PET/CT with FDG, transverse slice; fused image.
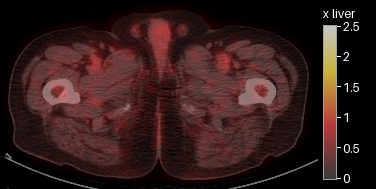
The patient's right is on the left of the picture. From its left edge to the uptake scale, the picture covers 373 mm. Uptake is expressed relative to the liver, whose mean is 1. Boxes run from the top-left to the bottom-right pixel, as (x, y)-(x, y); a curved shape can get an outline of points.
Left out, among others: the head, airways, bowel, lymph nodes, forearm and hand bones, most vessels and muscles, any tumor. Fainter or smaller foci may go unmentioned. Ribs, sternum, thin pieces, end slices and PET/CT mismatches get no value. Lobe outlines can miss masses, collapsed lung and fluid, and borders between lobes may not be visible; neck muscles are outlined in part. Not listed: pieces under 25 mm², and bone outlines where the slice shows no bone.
Pelvic level.
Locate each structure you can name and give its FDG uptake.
| Structure | Location | Uptake |
|---|---|---|
| left gluteus maximus | (198, 116)-(265, 166) | about 0.3 x liver |
| right gluteus maximus | (47, 118)-(117, 163) | about 0.3 x liver |
| left ischium | (184, 105)-(193, 111) | - |
| right ischiopubic ramus and ischium | (121, 104)-(129, 111) | - |
| left femur | (239, 78)-(275, 105) | about 0.4 x liver |
| right femur | (43, 79)-(79, 104) | about 0.4 x liver |